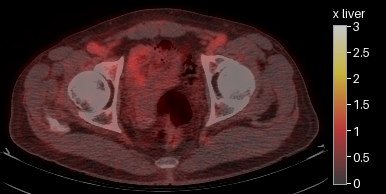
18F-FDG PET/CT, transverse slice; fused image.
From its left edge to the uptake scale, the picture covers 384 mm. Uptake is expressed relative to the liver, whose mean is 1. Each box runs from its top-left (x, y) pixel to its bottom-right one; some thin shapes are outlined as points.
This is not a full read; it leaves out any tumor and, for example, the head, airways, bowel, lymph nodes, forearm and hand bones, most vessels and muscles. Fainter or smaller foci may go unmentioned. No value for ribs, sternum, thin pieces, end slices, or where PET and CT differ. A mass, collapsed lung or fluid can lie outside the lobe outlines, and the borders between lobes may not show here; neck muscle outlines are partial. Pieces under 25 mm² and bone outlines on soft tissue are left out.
Pelvic level.
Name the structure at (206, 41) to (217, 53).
Left external iliac or femoral vein.
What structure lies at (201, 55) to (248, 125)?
Left ilium and acetabulum, mean uptake 0.2 times the liver's.
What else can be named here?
Right ilium, acetabulum and superior pubic ramus: (80, 58) to (122, 132); mean uptake 0.4 times the liver's
Right iliopsoas: (62, 50) to (90, 64); mean uptake 0.3 times the liver's
Right gluteus minimus: (48, 106) to (58, 115)
Right external iliac or femoral vein: (97, 47) to (107, 57)
Right gluteus maximus: (42, 134) to (150, 174); mean uptake 0.3 times the liver's
Right gluteus medius: (25, 93) to (50, 129); mean uptake 0.3 times the liver's
Left gluteus minimus: (249, 69) to (274, 115); mean uptake 0.3 times the liver's
Left iliopsoas: (221, 38) to (257, 58); mean uptake 0.3 times the liver's
Right femur: (68, 70) to (109, 111) and (50, 119) to (64, 130); mean uptake 0.2 times the liver's
Left gluteus medius: (258, 78) to (292, 128); mean uptake 0.3 times the liver's
Left external iliac or femoral artery: (216, 34) to (226, 45)
Left gluteus maximus: (184, 122) to (291, 170); mean uptake 0.2 times the liver's
Left femur: (218, 65) to (254, 100); mean uptake 0.1 times the liver's
Coccyx or lowest sacrum: (157, 158) to (175, 167)
Right femoral artery: (87, 43) to (97, 53)